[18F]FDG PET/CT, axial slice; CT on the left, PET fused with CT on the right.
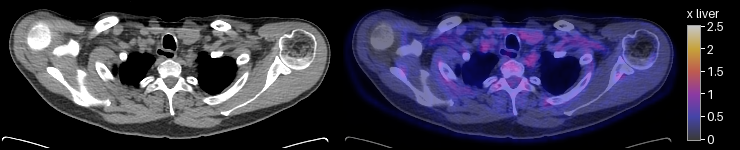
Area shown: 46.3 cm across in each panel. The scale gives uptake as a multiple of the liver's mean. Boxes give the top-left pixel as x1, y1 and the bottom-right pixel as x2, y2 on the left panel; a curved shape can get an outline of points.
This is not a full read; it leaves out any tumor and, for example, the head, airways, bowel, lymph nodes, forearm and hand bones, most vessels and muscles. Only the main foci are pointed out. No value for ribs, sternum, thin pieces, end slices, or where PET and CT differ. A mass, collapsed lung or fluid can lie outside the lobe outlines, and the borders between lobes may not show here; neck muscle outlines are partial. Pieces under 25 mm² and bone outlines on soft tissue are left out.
Lower neck and top of the chest.
| Structure | Location | Uptake |
|---|---|---|
| left upper lobe | x1=200 y1=60 x2=233 y2=92 | mean uptake 0.2 times the liver's |
| right upper lobe | x1=125 y1=54 x2=151 y2=82 | - |
| left thyroid lobe | x1=172 y1=29 x2=184 y2=38 | - |
| right thyroid lobe | x1=158 y1=29 x2=171 y2=33 | - |
| left deep back muscles | x1=174 y1=92 x2=195 y2=113 | mean uptake 0.4 times the liver's |
| right deep back muscles | x1=141 y1=91 x2=166 y2=113 | mean uptake 0.5 times the liver's |
| left clavicle | x1=211 y1=21 x2=230 y2=31 | mean uptake 0.2 times the liver's |
| right clavicle | x1=94 y1=17 x2=118 y2=33 | mean uptake 0.3 times the liver's |
| left humerus | x1=279 y1=29 x2=315 y2=69 | mean uptake 0.2 times the liver's |
| right humerus | x1=27 y1=21 x2=52 y2=51 | mean uptake 0.1 times the liver's |
| left scapula | outline 276,56 290,68 290,72 281,73 254,100 227,114 222,113 256,96 265,85 268,69 | mean uptake 0.5 times the liver's |
| right scapula | outline 47,67 56,68 64,79 76,88 80,87 77,84 77,72 83,70 87,73 83,84 87,92 95,99 110,98 110,105 100,103 83,105 76,102 68,88 54,77 and x1=51 y1=39 x2=79 y2=56 | mean uptake 0.4 times the liver's |
| vertebrae (parts of two levels) | x1=158 y1=60 x2=180 y2=76 and outline 161,75 166,77 161,79 170,90 179,80 175,75 179,75 192,90 180,89 172,95 173,114 170,112 169,98 166,93 161,89 146,92 148,85 155,82 | mean uptake 0.8 times the liver's |
| right ribs | x1=119 y1=52 x2=126 y2=60 and x1=95 y1=62 x2=111 y2=78 and x1=141 y1=77 x2=154 y2=85 | - |
| left ribs | x1=211 y1=51 x2=223 y2=57 and x1=237 y1=53 x2=248 y2=63 and outline 247,72 245,82 227,99 214,104 204,102 204,98 227,92 and x1=186 y1=77 x2=197 y2=84 | - |